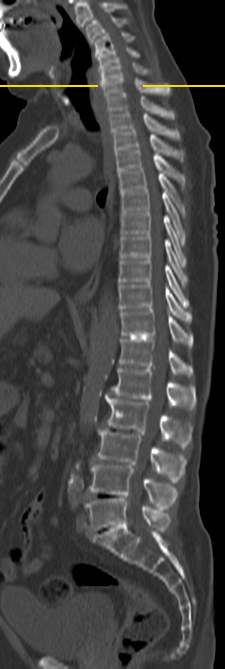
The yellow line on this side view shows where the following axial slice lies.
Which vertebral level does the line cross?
The line runs through the body of C7.
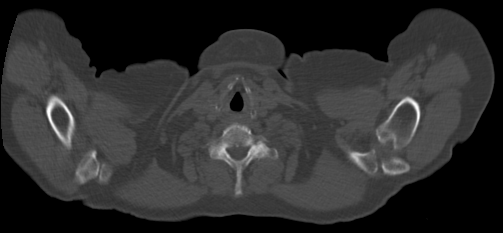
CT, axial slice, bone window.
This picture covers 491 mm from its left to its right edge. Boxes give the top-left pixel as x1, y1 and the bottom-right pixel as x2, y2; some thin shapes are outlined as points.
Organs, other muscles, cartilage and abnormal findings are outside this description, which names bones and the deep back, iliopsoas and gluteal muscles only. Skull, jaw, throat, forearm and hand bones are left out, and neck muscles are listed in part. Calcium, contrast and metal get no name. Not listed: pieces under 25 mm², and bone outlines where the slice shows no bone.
[{"structure": "C7 vertebra", "location": "outline 232,125 247,126 255,137 262,135 267,140 263,142 267,154 252,158 240,171 240,193 235,193 237,169 223,159 212,158 209,149 203,147 219,139 224,129"}, {"structure": "part of T1", "location": "x1=268 y1=148 x2=277 y2=158"}, {"structure": "left clavicle", "location": "x1=341 y1=147 x2=377 y2=173"}, {"structure": "right clavicle", "location": "x1=99 y1=165 x2=110 y2=180"}, {"structure": "left humerus", "location": "x1=376 y1=96 x2=420 y2=152"}, {"structure": "right humerus", "location": "x1=46 y1=95 x2=75 y2=150"}, {"structure": "left scapula", "location": "x1=381 y1=146 x2=408 y2=175"}, {"structure": "right scapula", "location": "x1=76 y1=150 x2=99 y2=183"}, {"structure": "left deep back muscles (part)", "location": "x1=248 y1=160 x2=277 y2=188"}, {"structure": "right deep back muscles (part)", "location": "x1=200 y1=162 x2=230 y2=188"}]